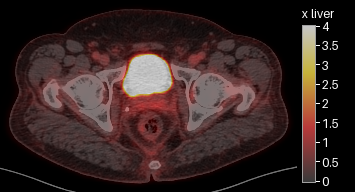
PET/CT with FDG, axial view; PET fused with CT.
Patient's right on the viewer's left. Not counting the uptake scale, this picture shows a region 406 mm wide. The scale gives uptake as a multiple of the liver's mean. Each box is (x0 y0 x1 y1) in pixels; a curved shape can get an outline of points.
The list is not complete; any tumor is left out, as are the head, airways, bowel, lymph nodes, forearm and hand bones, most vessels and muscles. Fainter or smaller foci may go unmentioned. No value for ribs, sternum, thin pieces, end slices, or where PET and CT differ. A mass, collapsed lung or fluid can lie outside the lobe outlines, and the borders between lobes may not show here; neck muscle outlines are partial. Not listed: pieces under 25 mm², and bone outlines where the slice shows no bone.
Pelvis.
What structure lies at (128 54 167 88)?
Urinary bladder, peak over 4 x liver, where the scale ends.
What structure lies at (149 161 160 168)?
Coccyx or lowest sacrum.
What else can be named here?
Left femur: (193 73 254 111); mean uptake 0.2 times the liver's
Right gluteus maximus: (31 107 130 169); mean uptake 0.2 times the liver's
Right iliopsoas: (75 55 90 69); mean uptake 0.2 times the liver's
Right hip bone around the acetabulum: outline 122,66 125,66 125,71 122,78 112,88 111,103 108,108 112,130 106,131 79,110 80,107 93,107 99,104 102,95 105,95 107,85 96,77 96,73; mean uptake 0.3 times the liver's
Right femoral artery: (92 52 99 59)
Left iliopsoas: (208 52 227 72); mean uptake 0.2 times the liver's
Left gluteus maximus: (173 107 269 164); mean uptake 0.2 times the liver's
Right gluteus medius: (28 67 45 96); mean uptake 0.3 times the liver's
Right femur: (43 74 103 109); mean uptake 0.2 times the liver's
Right femoral vein: (100 54 108 64)
Left hip bone around the acetabulum: outline 171,64 198,71 199,77 195,82 195,79 191,82 191,92 200,104 220,108 193,130 187,130 190,107 186,97 186,87 180,79 174,76; mean uptake 0.2 times the liver's
Left femoral vein: (188 54 198 64)
Left femoral artery: (198 52 205 59)